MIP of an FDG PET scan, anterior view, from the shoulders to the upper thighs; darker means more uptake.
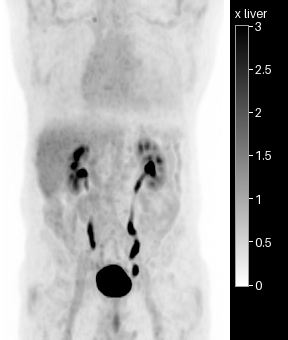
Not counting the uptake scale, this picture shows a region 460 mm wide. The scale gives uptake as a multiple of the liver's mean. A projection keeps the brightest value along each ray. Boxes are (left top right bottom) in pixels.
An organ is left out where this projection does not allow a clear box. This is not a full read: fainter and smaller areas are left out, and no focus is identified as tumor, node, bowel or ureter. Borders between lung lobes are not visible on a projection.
| Structure | Location | Uptake |
|---|---|---|
| liver | (34 117 133 205) | projected value about 1.1 x the liver's mean |
| left kidney | (131 139 169 198) | peak over 3 x liver, where the scale ends |
| right kidney | (57 142 93 203) | peak over 3 x liver, where the scale ends |
| urinary bladder | (94 264 132 298) | peak over 3 x liver, where the scale ends |
Further increased uptake at (86 222 95 250), (129 239 140 260) and (131 264 139 275) (brightest of these: peak over 3 x liver, where the scale ends) lies outside the named organs, though on this projection it may overlap them. There is also increased uptake at (127 219 136 235) on this projection (peak over 3 x liver, where the scale ends).